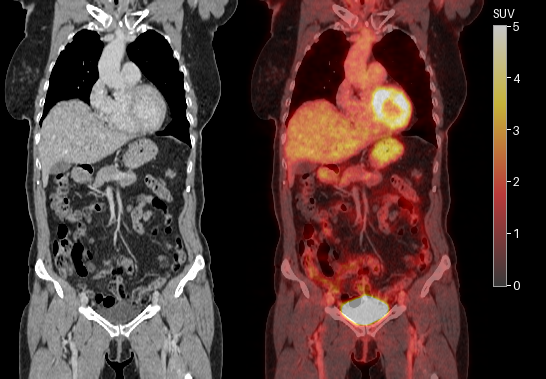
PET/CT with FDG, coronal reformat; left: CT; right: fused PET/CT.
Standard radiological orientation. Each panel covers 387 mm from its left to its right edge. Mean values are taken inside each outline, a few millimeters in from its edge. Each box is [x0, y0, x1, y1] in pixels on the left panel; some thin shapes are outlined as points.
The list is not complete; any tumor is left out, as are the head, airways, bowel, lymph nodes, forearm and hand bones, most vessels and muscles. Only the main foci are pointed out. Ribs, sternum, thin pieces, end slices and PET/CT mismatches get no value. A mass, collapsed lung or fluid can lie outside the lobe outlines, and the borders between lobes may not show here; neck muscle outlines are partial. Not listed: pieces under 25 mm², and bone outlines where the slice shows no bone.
The plane lies in the front part of the trunk.
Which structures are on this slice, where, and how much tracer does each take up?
Structures:
- Urinary bladder: [98, 302, 140, 324]; peak over SUV 5, where the scale ends
- Gallbladder: [51, 161, 70, 173]; SUVmean about 0.9
- Liver: [39, 99, 134, 187]; SUVmean about 2.5
- Left lower lobe: [156, 111, 190, 145]; SUVmean about 0.3
- Right lower lobe: outline 47,92 59,92 60,94 68,94 73,97 57,100 42,116 40,123
- Right middle lobe: [47, 71, 96, 102]; SUVmean about 0.5
- Left upper lobe: [127, 30, 185, 115]; SUVmean about 0.5
- Right upper lobe: [52, 30, 101, 78]; SUVmean about 0.5
- Pancreas: [92, 167, 136, 187]; SUVmean about 1.8
- Stomach: [123, 139, 157, 168] and [77, 174, 87, 179]; SUVmean about 3.1
- Myocardium: [125, 84, 165, 132]; SUVmean about 4.2
- Right atrium: [88, 79, 114, 119]; SUVmean about 1.7
- Left ventricle: [137, 90, 161, 127]; SUVmean about 3.6
- Right ventricle: [105, 98, 134, 132]; SUVmean about 2.2
- Aorta: [98, 38, 125, 91]; SUVmean about 2.1
- Left external iliac or femoral artery: [153, 291, 158, 295]
- Right external iliac or femoral artery: [80, 291, 84, 295]
- Left external iliac or femoral vein: [151, 295, 157, 303]
- Right external iliac or femoral vein: [80, 295, 87, 305]
- Portal and splenic vein: [112, 174, 118, 177] and [85, 146, 89, 149]
- Main pulmonary artery: [121, 62, 139, 85]; SUVmean about 2.2
- Left gluteus minimus: [188, 287, 192, 295] and [196, 272, 198, 275]
- Left iliopsoas: [161, 263, 190, 333]; SUVmean about 0.8
- Right iliopsoas: [52, 274, 78, 310] and [55, 315, 70, 335]; SUVmean about 0.9
- Left pubic bone: outline 149,304 151,306 159,304 160,307 154,314 135,325 127,337 120,333 120,326 127,325 145,310; SUVmean about 1.4
- Left ilium: outline 196,255 201,255 203,265 195,272 192,279 185,281 181,292 175,297 177,285 190,271; SUVmean about 1.0
- Right pubic bone: outline 79,306 84,308 89,306 91,310 103,317 110,325 117,326 117,335 111,337 109,332 98,322 92,318 87,318 82,312 79,312; SUVmean about 1.4
- Right ilium: outline 37,259 42,261 42,265 49,277 58,283 62,297 57,294 52,280 43,279 38,275 35,269; SUVmean about 1.1
- Left clavicle: [125, 9, 147, 31]; SUVmean about 1.0
- Right clavicle: [87, 4, 111, 27]; SUVmean about 1.0
- Left femur: [184, 373, 191, 378]
- Right ribs: [85, 23, 95, 29] and [68, 34, 73, 38] and [59, 47, 63, 52] and [49, 62, 54, 70] and [43, 81, 47, 89] and [40, 99, 43, 106] and [37, 113, 40, 121] and [35, 133, 39, 143] and [36, 159, 40, 168]
- Left ribs: [137, 24, 147, 31] and [165, 36, 169, 42] and [174, 51, 178, 59] and [180, 66, 186, 74] and [184, 83, 188, 91] and [186, 98, 190, 106] and [186, 113, 192, 123] and [190, 135, 193, 145] and [188, 161, 190, 170] and [187, 186, 189, 190]